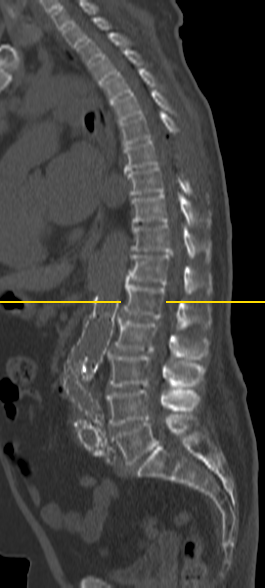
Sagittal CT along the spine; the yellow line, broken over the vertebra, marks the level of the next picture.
Level: L1.
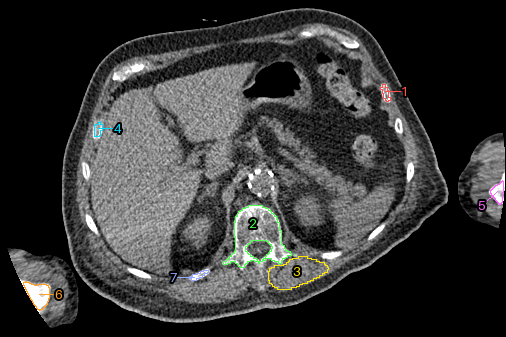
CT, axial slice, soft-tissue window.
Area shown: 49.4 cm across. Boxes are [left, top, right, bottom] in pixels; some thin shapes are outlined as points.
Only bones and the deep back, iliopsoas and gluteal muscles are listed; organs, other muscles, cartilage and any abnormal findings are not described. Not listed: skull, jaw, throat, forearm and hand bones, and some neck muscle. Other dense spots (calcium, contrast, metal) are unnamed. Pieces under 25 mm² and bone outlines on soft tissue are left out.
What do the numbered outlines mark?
1: left rib 8
2: L1
3: left paraspinal muscles
4: right rib 8
5: left humerus
6: right humerus
7: right rib 12
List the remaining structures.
Left rib 9: [395, 119, 401, 132]
Left rib 10: [408, 162, 413, 180]
Left rib 11: [369, 224, 384, 238]
Left rib 12: [323, 251, 341, 258]
Right rib 9: [83, 162, 88, 178]
Right rib 10: [86, 214, 96, 232]
Right rib 11: [128, 268, 150, 277]
Right paraspinal muscles: [177, 268, 256, 300]